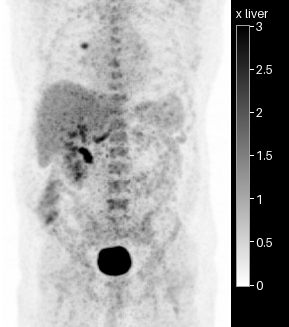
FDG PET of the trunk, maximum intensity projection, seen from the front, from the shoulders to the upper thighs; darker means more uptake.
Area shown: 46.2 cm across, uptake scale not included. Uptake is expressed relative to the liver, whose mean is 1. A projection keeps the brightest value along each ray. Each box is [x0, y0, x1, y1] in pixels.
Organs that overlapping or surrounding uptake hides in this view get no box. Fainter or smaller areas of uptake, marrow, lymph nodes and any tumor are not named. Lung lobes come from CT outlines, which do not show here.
Organs that stand out:
- Liver: [34, 81, 135, 171]; projected value about 1.3 x the liver's mean
- Spleen: [133, 91, 187, 137]; projected value about 0.8 x the liver's mean
- Right kidney: [56, 115, 97, 192]; peak above 3 times the liver's mean, the top of the scale
- Urinary bladder: [96, 245, 133, 279]; peak above 3 times the liver's mean, the top of the scale
Focal uptake in the right lung field, in or next to the right upper lobe, at [80, 44, 89, 50]: peak uptake 2.5 times the liver's mean.